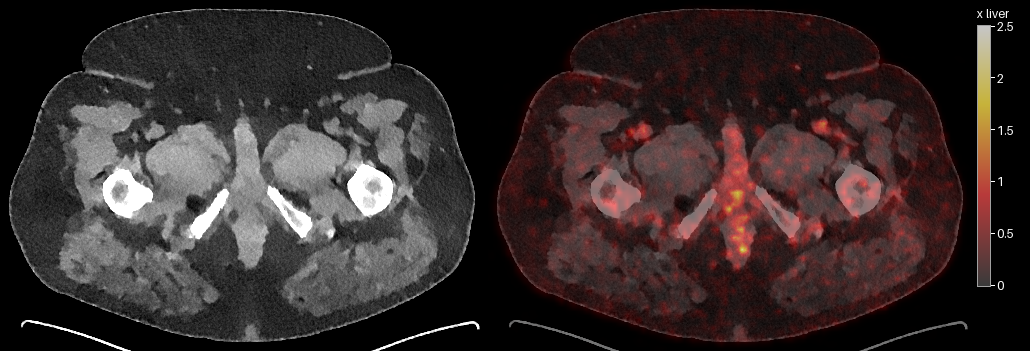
FDG PET/CT, axial slice; CT on the left, PET fused with CT on the right.
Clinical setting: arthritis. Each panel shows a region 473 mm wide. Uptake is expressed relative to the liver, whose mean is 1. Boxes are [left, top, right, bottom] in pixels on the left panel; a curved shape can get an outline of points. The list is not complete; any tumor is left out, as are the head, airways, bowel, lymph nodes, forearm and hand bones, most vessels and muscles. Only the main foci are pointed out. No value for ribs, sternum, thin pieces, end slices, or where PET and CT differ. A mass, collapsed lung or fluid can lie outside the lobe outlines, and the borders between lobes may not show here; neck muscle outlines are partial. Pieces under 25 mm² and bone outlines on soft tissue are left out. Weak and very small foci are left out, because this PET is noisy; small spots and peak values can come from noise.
The slice passes through the pelvis.
Left gluteus maximus, [291, 216, 430, 309], mean uptake 0.2 times the liver's. Right gluteus maximus, [67, 222, 210, 312], mean uptake 0.2 times the liver's. Left iliopsoas: [351, 151, 360, 163]. Left inferior pubic (ischiopubic) ramus and ischium outline 269,187 277,190 295,210 308,216 311,225 303,237 284,219 269,195: mean uptake 0.3 times the liver's. Right inferior pubic (ischiopubic) ramus and ischium at outline 222,192 225,192 224,203 207,228 195,237 192,231 195,220 208,211 215,198. Left femur, [346, 163, 393, 215], mean uptake 0.4 times the liver's. Right femur, [102, 167, 151, 217], mean uptake 0.4 times the liver's.